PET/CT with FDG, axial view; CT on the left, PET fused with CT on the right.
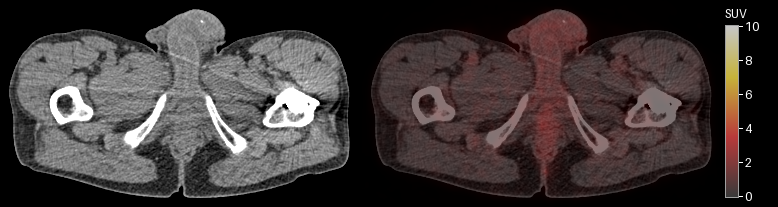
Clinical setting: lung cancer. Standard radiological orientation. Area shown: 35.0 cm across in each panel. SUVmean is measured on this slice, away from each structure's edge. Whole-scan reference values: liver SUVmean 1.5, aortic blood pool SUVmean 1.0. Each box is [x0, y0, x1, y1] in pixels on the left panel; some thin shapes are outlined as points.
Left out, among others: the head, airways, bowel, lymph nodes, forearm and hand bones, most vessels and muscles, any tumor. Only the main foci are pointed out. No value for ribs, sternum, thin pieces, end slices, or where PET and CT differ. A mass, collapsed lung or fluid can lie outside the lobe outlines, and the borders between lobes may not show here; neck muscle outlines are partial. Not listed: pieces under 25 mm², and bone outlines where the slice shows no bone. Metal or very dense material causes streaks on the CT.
Pelvis.
Anatomy and uptake:
- Left gluteus maximus: [210, 133, 334, 184]; SUVmean 0.4
- Right gluteus maximus: [41, 131, 154, 180]; SUVmean 0.4
- Left inferior pubic (ischiopubic) ramus and ischium: outline 204,94 211,98 223,123 245,139 245,149 233,152 227,146 213,124 204,103; SUVmean 0.7
- Right inferior pubic (ischiopubic) ramus and ischium: outline 163,94 165,103 159,117 145,137 135,146 130,146 124,136 152,115 156,102
- Left femur: [264, 87, 318, 127]; SUVmean 0.5
- Right femur: [50, 85, 91, 123]; SUVmean 0.6